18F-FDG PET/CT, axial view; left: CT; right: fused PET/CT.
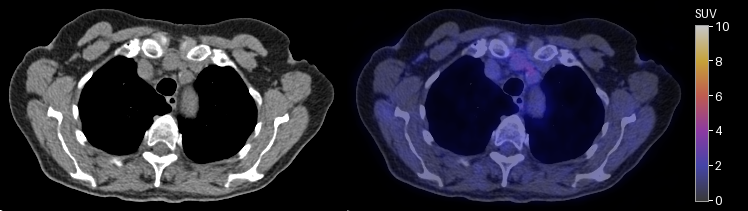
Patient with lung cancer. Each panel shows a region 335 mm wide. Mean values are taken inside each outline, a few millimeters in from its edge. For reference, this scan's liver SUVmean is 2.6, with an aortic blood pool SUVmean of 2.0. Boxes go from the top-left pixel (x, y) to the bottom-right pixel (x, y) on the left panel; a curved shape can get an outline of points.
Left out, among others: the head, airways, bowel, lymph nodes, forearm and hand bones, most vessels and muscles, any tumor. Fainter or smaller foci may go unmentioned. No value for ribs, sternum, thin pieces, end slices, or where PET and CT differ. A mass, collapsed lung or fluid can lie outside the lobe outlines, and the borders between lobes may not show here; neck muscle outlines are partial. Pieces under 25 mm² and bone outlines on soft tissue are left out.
Thoracic level.
Left upper lobe (179, 65) to (256, 161): SUVmean about 0.6, well below the liver. Right upper lobe (78, 58) to (170, 154): SUVmean about 0.6, well below the liver. Left deep back muscles (163, 162) to (191, 183): SUVmean about 1.1. The right deep back muscles are at (126, 159) to (153, 181), SUVmean about 1.1. Left clavicle, (186, 45) to (210, 60), SUVmean about 1.5. Right clavicle (141, 39) to (163, 56): SUVmean about 1.4. Left scapula: outline (285, 115) (288, 119) (277, 127) (272, 144) (261, 156) (256, 167) (260, 177) (254, 180) (236, 178) (228, 184) (230, 175) (244, 173) (256, 162) (272, 139) (275, 119). The right scapula is at outline (50, 108) (61, 114) (59, 132) (63, 142) (80, 170) (91, 176) (95, 185) (72, 175) (76, 170) (75, 164) (59, 139) (57, 120) (48, 115). Sternum: (156, 34) to (167, 46). The vertebrae (parts of two levels) are at (157, 115) to (176, 128) and (148, 122) to (176, 149) and outline (145, 152) (150, 152) (159, 158) (168, 155) (176, 156) (162, 169) (158, 186) (154, 185) (154, 166) (143, 155), SUVmean about 1.5. Right ribs at (115, 44) to (134, 57) and (78, 70) to (92, 88) and (74, 105) to (77, 118) and (77, 130) to (85, 145) and (112, 159) to (121, 165). The left ribs are at (214, 51) to (236, 69) and (249, 89) to (261, 103) and (254, 124) to (259, 137) and (239, 146) to (248, 158).